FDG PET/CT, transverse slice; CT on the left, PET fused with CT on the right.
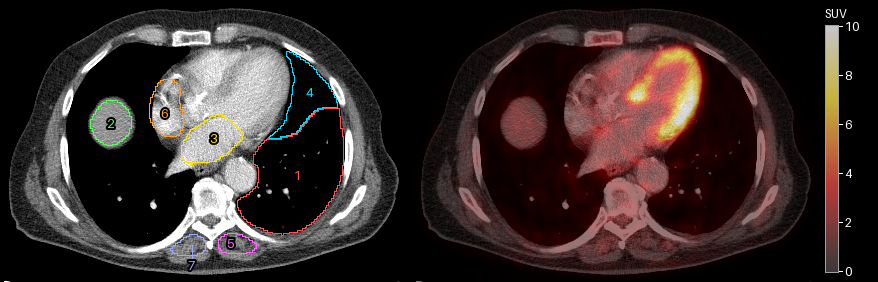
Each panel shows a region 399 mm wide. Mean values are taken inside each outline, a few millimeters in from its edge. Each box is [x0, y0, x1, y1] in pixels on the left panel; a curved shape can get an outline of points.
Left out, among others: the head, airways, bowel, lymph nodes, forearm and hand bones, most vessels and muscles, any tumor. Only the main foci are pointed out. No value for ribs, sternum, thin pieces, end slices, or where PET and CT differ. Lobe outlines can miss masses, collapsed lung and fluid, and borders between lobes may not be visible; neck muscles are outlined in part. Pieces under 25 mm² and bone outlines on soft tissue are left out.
Lower chest and upper abdomen.
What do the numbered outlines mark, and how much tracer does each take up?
1: left lower lobe, SUVmean 0.7
2: liver, SUVmean 1.8
3: left atrium, SUVmean 1.9
4: left upper lobe, SUVmean 0.6
5: left deep back muscles, SUVmean 1.0
6: right atrium, SUVmean 1.3
7: right deep back muscles, SUVmean 1.4
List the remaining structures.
Right lower lobe: [67, 116, 196, 245]; SUVmean 0.7
Right middle lobe: [69, 43, 188, 133]; SUVmean 0.5
Myocardium: outline 257,48 274,49 285,59 289,72 288,93 272,124 257,135 247,136 244,132 263,118 277,95 280,84 277,62 268,55 255,56 243,66 226,95 215,95 209,89 229,66 246,52; SUVmean 6.8
Left ventricle: [206, 56, 279, 131]; SUVmean 3.3
Right ventricle: [178, 48, 248, 90]; SUVmean 1.9
Aorta: [224, 159, 256, 191]; SUVmean 1.6
Left scapula: outline 361,186 365,187 361,200 342,218 331,222 338,213 346,208 355,192
Right scapula: [47, 188, 76, 220]
Sternum: [172, 31, 209, 45]
Vertebrae (parts of three levels): [197, 182, 208, 193] and [198, 200, 225, 215] and [217, 219, 229, 225] and [193, 222, 206, 227] and [193, 223, 232, 239] and [207, 240, 212, 248]
Right ribs: [81, 51, 106, 71] and [63, 89, 72, 115] and [61, 137, 69, 184] and outline 189,208 193,212 194,220 180,237 167,242 162,247 141,250 171,236 185,218
Left ribs: [284, 43, 313, 62] and [330, 79, 343, 105] and [344, 131, 351, 185] and [228, 206, 265, 238]